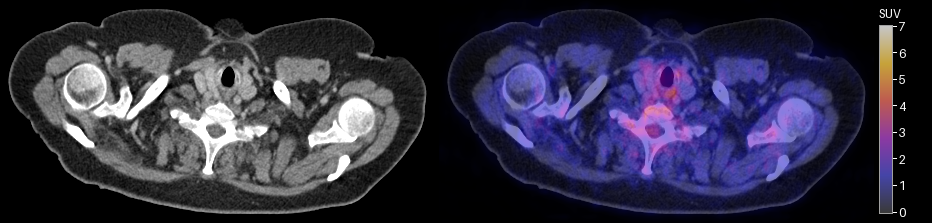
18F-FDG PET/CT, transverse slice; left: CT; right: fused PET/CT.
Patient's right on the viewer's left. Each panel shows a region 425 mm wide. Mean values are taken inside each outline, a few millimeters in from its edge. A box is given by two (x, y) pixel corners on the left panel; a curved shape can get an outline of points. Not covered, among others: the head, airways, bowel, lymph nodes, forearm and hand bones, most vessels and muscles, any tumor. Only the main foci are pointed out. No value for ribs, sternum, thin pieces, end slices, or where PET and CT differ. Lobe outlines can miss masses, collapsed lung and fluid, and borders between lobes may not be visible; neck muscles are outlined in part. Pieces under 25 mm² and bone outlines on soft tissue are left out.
Level of the thoracic inlet.
Left thyroid lobe at (238, 72)-(252, 91). Right thyroid lobe at (205, 68)-(217, 95). Left deep back muscles (215, 145)-(244, 176): SUVmean about 1.4. Right deep back muscles (177, 136)-(204, 167): SUVmean about 1.6. The left clavicle is at (273, 80)-(289, 104). Right clavicle: outline (163, 75) (167, 75) (168, 79) (159, 93) (133, 117) (126, 119) (129, 110). Left humerus, (336, 98)-(374, 140), SUVmean about 1.6. The right humerus is at (63, 64)-(106, 110), SUVmean about 1.2. Left scapula (309, 119)-(352, 145) and (328, 155)-(349, 180): SUVmean about 2.1. Right scapula, (89, 89)-(130, 119) and (64, 123)-(93, 147), SUVmean about 1.6. Vertebrae (parts of two levels), (206, 102)-(234, 120) and outline (203, 115) (211, 121) (205, 125) (205, 131) (212, 139) (226, 134) (223, 124) (227, 122) (232, 122) (236, 130) (252, 136) (251, 141) (232, 140) (223, 144) (214, 153) (211, 174) (203, 172) (206, 166) (203, 139) (178, 123) (187, 118) (199, 121), SUVmean about 2.7. Right rib at (171, 110)-(182, 118). Left rib at (242, 126)-(267, 135).
Focal uptake in the lower neck, left of the midline, at (225, 87)-(237, 99): peak SUV 4.0 in this picture. There is a focus of increased uptake in the lower neck, left of the midline, next to the left thyroid lobe (peak SUV 3.4 in this picture), at (236, 71)-(241, 76).